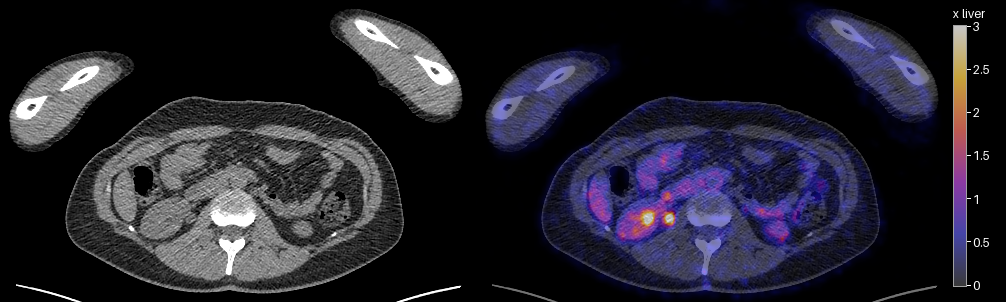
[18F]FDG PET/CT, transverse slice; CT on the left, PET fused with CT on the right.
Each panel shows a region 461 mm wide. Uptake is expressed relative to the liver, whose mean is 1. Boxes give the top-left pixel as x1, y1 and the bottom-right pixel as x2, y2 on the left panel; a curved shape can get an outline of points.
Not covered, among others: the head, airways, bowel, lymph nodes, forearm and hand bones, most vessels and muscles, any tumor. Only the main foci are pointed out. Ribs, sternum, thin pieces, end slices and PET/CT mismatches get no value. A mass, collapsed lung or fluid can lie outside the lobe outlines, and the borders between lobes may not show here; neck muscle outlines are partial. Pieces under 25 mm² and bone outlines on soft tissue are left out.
Abdomen.
On this slice:
Left kidney: x1=290 y1=220 x2=314 y2=238
Right kidney: x1=139 y1=199 x2=189 y2=239; about 1.4 x liver
Liver: x1=112 y1=170 x2=137 y2=222; mean uptake on this slice 0.9 times the whole liver's mean
Aorta: x1=230 y1=177 x2=247 y2=190
IVC: x1=207 y1=183 x2=224 y2=195
Left paraspinal muscles: x1=237 y1=244 x2=302 y2=279; about 0.2 x liver
Right paraspinal muscles: x1=160 y1=243 x2=225 y2=277; about 0.2 x liver
Left psoas muscle: x1=255 y1=211 x2=274 y2=236; about 0.1 x liver
Right psoas muscle: x1=194 y1=207 x2=208 y2=234; about 0.3 x liver
Vertebra: x1=214 y1=214 x2=253 y2=225 and x1=220 y1=240 x2=243 y2=273
On PET there is increased uptake at x1=164 y1=211 x2=178 y2=225 and x1=188 y1=212 x2=197 y2=223, in or next to the right kidney (highest among them: peak above the display maximum of 3 x liver).